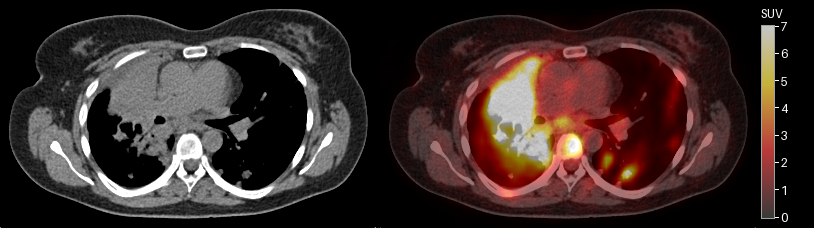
[18F]FDG PET/CT, axial slice; CT on the left, PET fused with CT on the right.
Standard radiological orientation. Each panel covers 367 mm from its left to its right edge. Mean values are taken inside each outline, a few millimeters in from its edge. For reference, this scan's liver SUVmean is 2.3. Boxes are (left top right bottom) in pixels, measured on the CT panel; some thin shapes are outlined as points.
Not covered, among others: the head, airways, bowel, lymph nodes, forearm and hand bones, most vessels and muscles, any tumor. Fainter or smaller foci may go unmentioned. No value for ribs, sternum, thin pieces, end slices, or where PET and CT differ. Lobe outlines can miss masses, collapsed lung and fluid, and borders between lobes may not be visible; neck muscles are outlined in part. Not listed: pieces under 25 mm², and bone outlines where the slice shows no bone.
Chest.
Left lower lobe, (213 128 303 188), SUVmean 1.1, below the liver. The right lower lobe is at outline 90,115 100,118 105,141 131,181 160,174 135,187 111,179 97,164 91,151, SUVmean 1.8, below the liver. Left upper lobe (221 49 306 131): SUVmean 0.9, well below the liver. Right upper lobe at (96 92 105 99). Aorta, (161 63 192 91) and (202 129 223 151), SUVmean 1.5, below the liver. The pulmonary artery is at (157 61 224 116) and (237 123 247 137), SUVmean 1.6, below the liver. Left deep back muscles, (194 180 221 199), SUVmean 1.3. Right deep back muscles, (161 180 186 197), SUVmean 1.1. The left scapula is at (301 133 332 172). The right scapula is at (51 141 91 182). Sternum at (183 46 206 57). Vertebrae (parts of two levels) at (177 134 203 157) and (177 163 186 174) and (194 166 204 173) and (177 174 203 190). Right ribs: (116 51 144 67) and (87 81 96 96) and (80 106 86 125) and (82 137 89 156) and outline 173,159 178,165 160,187 133,196 114,193 99,176 104,175 119,188 135,191 157,180 169,168. The left ribs are at (242 43 267 51) and (293 69 306 85) and (307 109 312 130) and (291 146 303 168) and outline 205,157 212,170 234,188 241,191 270,188 258,197 233,193 215,183 203,166.
An area of increased uptake lies in the chest, right of the midline, next to the right lower lobe, covering (101 56 202 175); peak above SUV 7, the top of the scale. Focal uptake in the left lung field, in or next to the left lower lobe, at (239 164 257 181): peak above SUV 7, the top of the scale. A focus of increased uptake lies in the left lung field, in or next to the left lower lobe, at (222 153 232 169); peak SUV 5.6 in this picture.